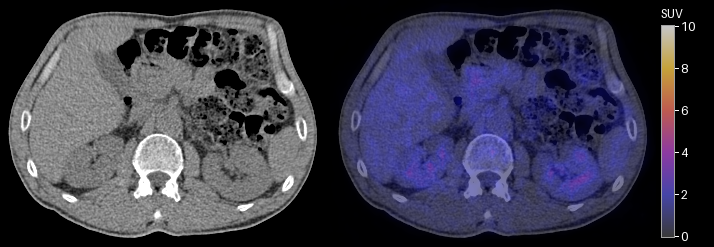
FDG PET/CT, transverse slice; left: CT; right: fused PET/CT.
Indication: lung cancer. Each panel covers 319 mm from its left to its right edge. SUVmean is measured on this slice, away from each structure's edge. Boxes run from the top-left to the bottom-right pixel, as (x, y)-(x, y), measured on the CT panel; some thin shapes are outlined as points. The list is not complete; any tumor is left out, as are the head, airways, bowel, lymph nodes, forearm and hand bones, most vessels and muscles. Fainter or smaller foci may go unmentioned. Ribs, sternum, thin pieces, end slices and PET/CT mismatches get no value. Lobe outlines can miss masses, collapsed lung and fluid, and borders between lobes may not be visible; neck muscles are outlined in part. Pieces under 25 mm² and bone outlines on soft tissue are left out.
The slice passes through the abdomen.
Structures:
- Gallbladder: (93, 51)-(125, 89); SUVmean about 1.1
- Left kidney: (203, 147)-(271, 198); SUVmean about 1.9
- Right kidney: (64, 137)-(122, 187); SUVmean about 1.9
- Liver: (30, 22)-(132, 183); SUVmean about 1.4
- Pancreas: (138, 65)-(192, 98); SUVmean about 1.7
- Spleen: (269, 127)-(299, 179); SUVmean about 1.3
- Stomach: (158, 57)-(172, 66)
- Aorta: (156, 110)-(180, 132); SUVmean about 1.4
- Inferior vena cava: (130, 100)-(151, 119); SUVmean about 1.6
- Left deep back muscles: (166, 191)-(232, 227); SUVmean about 0.7
- Right deep back muscles: (81, 190)-(152, 227); SUVmean about 0.8
- Left psoas: (184, 143)-(197, 178); SUVmean about 0.9
- Right psoas: (118, 143)-(132, 176); SUVmean about 1.3
- Vertebrae (parts of two levels): (133, 134)-(182, 201) and (144, 187)-(151, 195) and (163, 187)-(169, 195); SUVmean about 1.5
- Right ribs: (21, 111)-(31, 129) and (27, 159)-(35, 175) and (62, 194)-(75, 201)
- Left ribs: (284, 85)-(292, 92) and (296, 119)-(305, 138) and (283, 176)-(292, 190) and (238, 204)-(252, 210)